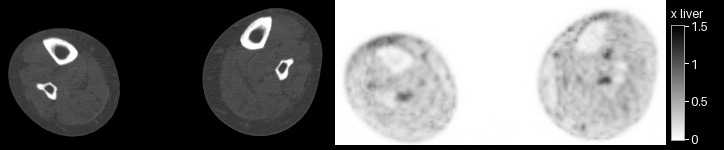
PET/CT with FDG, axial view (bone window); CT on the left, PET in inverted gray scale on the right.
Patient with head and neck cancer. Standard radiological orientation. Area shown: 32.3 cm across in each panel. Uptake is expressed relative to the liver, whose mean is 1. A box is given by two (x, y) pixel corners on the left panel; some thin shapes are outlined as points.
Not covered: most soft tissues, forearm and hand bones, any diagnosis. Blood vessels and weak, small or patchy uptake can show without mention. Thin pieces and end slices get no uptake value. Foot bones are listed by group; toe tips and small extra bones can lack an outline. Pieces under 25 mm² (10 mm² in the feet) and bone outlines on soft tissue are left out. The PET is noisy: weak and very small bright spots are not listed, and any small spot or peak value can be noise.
Lower legs.
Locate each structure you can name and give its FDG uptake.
[{"structure": "left fibula", "location": "(275, 58)-(293, 80)", "uptake": "mean uptake 0.2 times the liver's"}, {"structure": "right fibula", "location": "(36, 82)-(57, 100)", "uptake": "mean uptake 0.3 times the liver's"}, {"structure": "left tibia", "location": "(240, 16)-(272, 51)", "uptake": "mean uptake 0.1 times the liver's"}, {"structure": "right tibia", "location": "(42, 36)-(77, 66)", "uptake": "mean uptake 0.3 times the liver's"}]